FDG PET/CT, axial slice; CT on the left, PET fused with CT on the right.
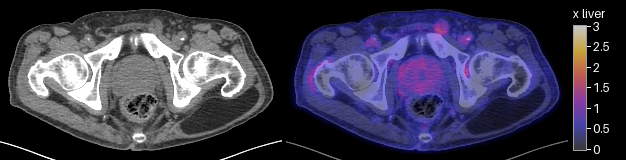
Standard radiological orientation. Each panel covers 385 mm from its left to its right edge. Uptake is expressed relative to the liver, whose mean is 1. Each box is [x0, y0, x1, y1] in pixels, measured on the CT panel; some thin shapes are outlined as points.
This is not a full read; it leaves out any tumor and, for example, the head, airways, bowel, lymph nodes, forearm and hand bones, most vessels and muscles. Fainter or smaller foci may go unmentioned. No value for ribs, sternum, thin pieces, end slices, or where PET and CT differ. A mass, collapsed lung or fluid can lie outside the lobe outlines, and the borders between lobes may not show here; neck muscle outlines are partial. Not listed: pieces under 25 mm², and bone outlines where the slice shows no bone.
Pelvic level.
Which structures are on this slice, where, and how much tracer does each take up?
Left femoral artery: [179, 31, 186, 39]. Right femoral artery at [82, 36, 88, 42]. The left femoral vein is at [173, 35, 180, 44]. Right femoral vein: [86, 39, 94, 46]. Left gluteus maximus [156, 121, 182, 140]: mean uptake 0.4 times the liver's. Right gluteus maximus, outline 22,92 59,105 85,119 109,126 117,132 120,140 112,141 97,136 42,113 22,99, mean uptake 0.3 times the liver's. Left iliopsoas, [192, 33, 217, 49], mean uptake 0.3 times the liver's. Right iliopsoas [60, 37, 79, 49]: mean uptake 0.4 times the liver's. The left acetabulum, ischium and pubic bone are at outline 144,32 154,35 165,46 183,55 178,63 177,72 181,77 188,77 199,87 199,91 185,106 178,107 174,104 175,89 167,57 164,54 154,57 141,42 135,44 135,38, mean uptake 0.5 times the liver's. Right acetabulum, superior pubic ramus and ischium, outline 120,36 122,36 122,44 117,57 107,59 101,64 98,84 100,108 95,109 78,101 68,92 72,88 84,85 92,78 91,66 84,55 105,47, mean uptake 0.5 times the liver's. Coccyx or lowest sacrum: [133, 132, 144, 141]. Left femur [183, 51, 245, 96]: mean uptake 0.4 times the liver's. Right femur, [28, 53, 88, 95], mean uptake 0.4 times the liver's.